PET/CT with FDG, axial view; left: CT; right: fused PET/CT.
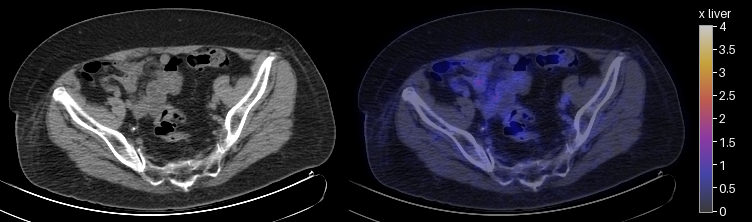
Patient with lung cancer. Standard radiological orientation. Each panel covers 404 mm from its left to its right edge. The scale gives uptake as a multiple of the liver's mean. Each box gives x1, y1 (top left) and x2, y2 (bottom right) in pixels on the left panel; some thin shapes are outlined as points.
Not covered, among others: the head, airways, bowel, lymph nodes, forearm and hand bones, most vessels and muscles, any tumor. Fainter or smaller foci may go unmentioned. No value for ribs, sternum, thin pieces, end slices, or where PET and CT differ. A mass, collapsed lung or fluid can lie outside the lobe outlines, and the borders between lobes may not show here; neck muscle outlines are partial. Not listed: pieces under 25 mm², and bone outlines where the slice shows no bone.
Pelvis.
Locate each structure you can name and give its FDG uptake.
Left iliac artery: x1=212 y1=95 x2=218 y2=101. Left external iliac vein: x1=209 y1=100 x2=216 y2=108. Right iliac vein at x1=127 y1=104 x2=133 y2=109. Left deep back muscles at x1=200 y1=180 x2=208 y2=184. Right deep back muscles at x1=162 y1=185 x2=173 y2=188. Left gluteus maximus outline 283,119 289,122 289,133 281,144 230,177 222,177 223,167 241,152 253,136: mean uptake 0.2 times the liver's. The right gluteus maximus is at outline 80,149 141,177 151,189 137,189 84,171 69,157 69,152, mean uptake 0.2 times the liver's. Left gluteus medius outline 283,67 291,71 294,81 288,110 246,133 252,118 274,92: mean uptake 0.2 times the liver's. The right gluteus medius is at outline 52,114 73,131 108,150 112,157 102,156 87,148 69,150 56,144 51,139 47,126 47,120, mean uptake 0.3 times the liver's. The left gluteus minimus is at outline 274,62 281,66 271,92 264,102 251,112 251,108 265,89 270,67. The right gluteus minimus is at outline 58,105 75,121 94,133 101,141 68,124 58,110. Left iliopsoas, outline 260,56 262,65 247,92 235,105 228,106 215,95 213,85 216,79 225,76 234,86 241,78 251,74 252,66, mean uptake 0.2 times the liver's. Right iliopsoas x1=77 y1=98 x2=124 y2=128: mean uptake 0.3 times the liver's. The left ilium is at outline 271,53 275,56 270,64 264,90 248,110 237,138 222,152 221,144 227,134 227,115 250,90, mean uptake 0.3 times the liver's. Right ilium, outline 57,88 63,88 89,117 121,134 136,153 141,164 140,169 135,170 123,163 102,137 76,122 65,106 54,100 53,93, mean uptake 0.4 times the liver's. Sacrum, outline 218,146 221,154 217,174 197,176 187,190 173,183 170,173 165,174 161,182 153,184 141,171 142,160 138,151 151,165 164,167 186,161 203,161, mean uptake 0.3 times the liver's.